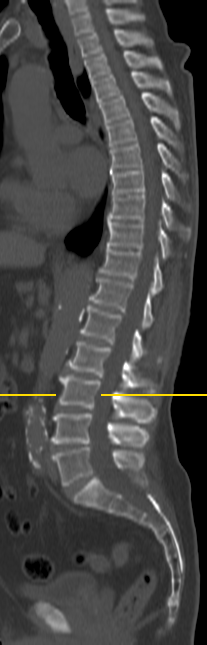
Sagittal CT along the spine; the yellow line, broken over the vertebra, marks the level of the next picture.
The line crosses the L3 vertebral body.
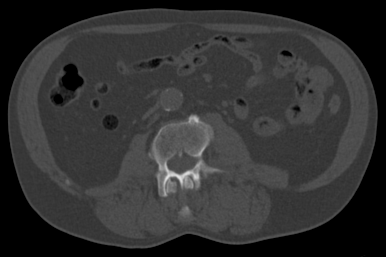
Axial CT, bone window.
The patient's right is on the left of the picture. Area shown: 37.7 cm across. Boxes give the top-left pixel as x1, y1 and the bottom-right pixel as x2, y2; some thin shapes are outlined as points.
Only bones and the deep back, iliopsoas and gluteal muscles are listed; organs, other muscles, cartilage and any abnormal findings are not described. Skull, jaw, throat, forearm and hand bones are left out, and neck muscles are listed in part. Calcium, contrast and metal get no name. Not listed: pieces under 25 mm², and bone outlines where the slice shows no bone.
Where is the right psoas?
At x1=122 y1=135 x2=147 y2=177.
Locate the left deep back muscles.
At x1=193 y1=177 x2=266 y2=228.
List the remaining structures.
Right deep back muscles: x1=101 y1=191 x2=178 y2=234
Left psoas: x1=211 y1=117 x2=247 y2=164
L3 vertebra: x1=153 y1=114 x2=218 y2=196
Part of L2: x1=167 y1=180 x2=175 y2=191 and x1=185 y1=177 x2=192 y2=187